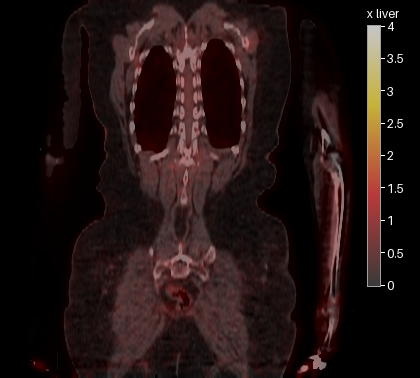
PET/CT with FDG, coronal slice; fused image.
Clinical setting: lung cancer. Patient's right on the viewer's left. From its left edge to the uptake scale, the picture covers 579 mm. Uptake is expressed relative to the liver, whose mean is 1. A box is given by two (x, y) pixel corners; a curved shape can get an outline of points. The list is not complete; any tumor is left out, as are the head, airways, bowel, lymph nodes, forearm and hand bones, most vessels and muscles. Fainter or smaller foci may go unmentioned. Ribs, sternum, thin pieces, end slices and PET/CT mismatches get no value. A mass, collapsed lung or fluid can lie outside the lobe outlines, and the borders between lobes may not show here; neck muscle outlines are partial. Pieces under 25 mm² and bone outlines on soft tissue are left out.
The plane lies in the back part of the trunk.
[{"structure": "lower lobe of the left lung", "location": "(202, 41)-(240, 146)", "uptake": "about 0.3 x liver"}, {"structure": "lower lobe of the right lung", "location": "(135, 47)-(175, 149)", "uptake": "about 0.3 x liver"}, {"structure": "left paraspinal muscles", "location": "(185, 153)-(226, 258) and (188, 25)-(203, 46)", "uptake": "about 0.3 x liver"}, {"structure": "right paraspinal muscles", "location": "(143, 153)-(183, 215) and (158, 222)-(176, 261) and (168, 25)-(184, 49)", "uptake": "about 0.4 x liver"}, {"structure": "left gluteus maximus", "location": "(196, 253)-(246, 374)", "uptake": "about 0.3 x liver"}, {"structure": "right gluteus maximus", "location": "(109, 250)-(160, 377)", "uptake": "about 0.3 x liver"}, {"structure": "left iliac bone", "location": "(204, 247)-(214, 261)"}, {"structure": "right iliac bone", "location": "(149, 247)-(152, 255)"}, {"structure": "sacrum", "location": "(153, 247)-(207, 280)", "uptake": "about 0.5 x liver"}, {"structure": "left humerus", "location": "(322, 131)-(329, 152)"}, {"structure": "left scapula", "location": "outline (225, 25) (233, 25) (234, 28) (237, 28) (242, 37) (247, 37) (247, 46) (243, 46) (241, 37) (238, 33) (236, 33) (235, 30) (233, 30) (232, 27) (225, 27)"}, {"structure": "right scapula", "location": "outline (148, 22) (152, 22) (151, 27) (147, 27) (143, 33) (139, 34) (137, 37) (133, 58) (130, 58) (130, 47) (135, 46) (137, 34) (141, 28) (144, 27) (144, 25) (148, 24)"}, {"structure": "vertebrae (parts of 11 levels)", "location": "(185, 31)-(186, 40) and (184, 44)-(190, 52) and (172, 47)-(200, 61) and (179, 59)-(184, 71) and (191, 59)-(195, 71) and (181, 78)-(183, 86) and (193, 78)-(195, 86) and (181, 94)-(183, 102) and (193, 94)-(196, 102) and (180, 106)-(183, 118) and (193, 109)-(198, 118) and (178, 122)-(184, 140) and (192, 122)-(198, 136) and (177, 141)-(192, 165) and (193, 141)-(197, 152) and (183, 169)-(187, 183) and (181, 187)-(186, 202)"}, {"structure": "right ribs", "location": "(166, 47)-(171, 52) and (139, 50)-(148, 61) and (173, 62)-(178, 68) and (135, 69)-(140, 77) and (176, 75)-(179, 83) and (133, 84)-(136, 93) and (177, 91)-(179, 99) and (130, 103)-(133, 111) and (174, 109)-(178, 115) and (130, 122)-(133, 133) and (171, 128)-(176, 133) and (134, 144)-(140, 152) and (150, 150)-(168, 161)"}, {"structure": "left ribs", "location": "(200, 44)-(206, 49) and (226, 44)-(234, 52) and (197, 59)-(201, 68) and (236, 59)-(241, 71) and (196, 75)-(200, 86) and (240, 78)-(243, 90) and (198, 91)-(201, 99) and (242, 97)-(244, 108) and (199, 109)-(203, 115) and (241, 122)-(244, 130) and (202, 125)-(206, 133) and (232, 147)-(238, 155) and (211, 153)-(217, 158)"}]